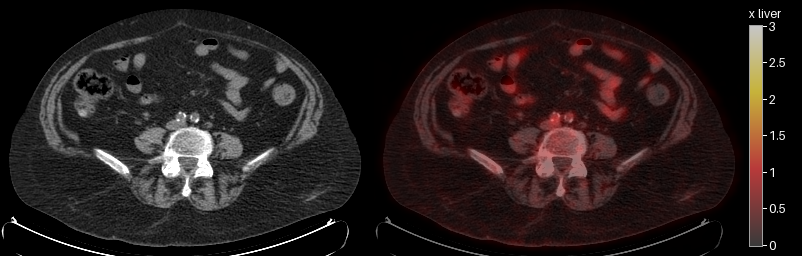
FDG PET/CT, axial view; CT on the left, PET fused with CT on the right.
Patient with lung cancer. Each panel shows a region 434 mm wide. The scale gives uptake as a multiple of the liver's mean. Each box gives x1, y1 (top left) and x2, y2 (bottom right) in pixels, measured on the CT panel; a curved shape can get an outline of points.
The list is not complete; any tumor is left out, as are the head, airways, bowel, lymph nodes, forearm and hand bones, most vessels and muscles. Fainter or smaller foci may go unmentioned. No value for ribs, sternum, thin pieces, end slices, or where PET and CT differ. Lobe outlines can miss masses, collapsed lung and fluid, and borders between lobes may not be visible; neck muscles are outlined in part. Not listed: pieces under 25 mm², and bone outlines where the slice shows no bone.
Level of the iliac crests.
On this slice:
- Left common iliac artery: x1=190 y1=112 x2=199 y2=122
- Right common iliac artery: x1=176 y1=112 x2=186 y2=122
- Right common iliac vein: x1=167 y1=121 x2=177 y2=129
- Left deep back muscles: x1=194 y1=176 x2=241 y2=208; mean uptake 0.3 times the liver's
- Right deep back muscles: x1=132 y1=172 x2=179 y2=205; mean uptake 0.3 times the liver's
- Left psoas: x1=219 y1=135 x2=240 y2=157; mean uptake 0.3 times the liver's
- Right psoas: x1=138 y1=128 x2=163 y2=152; mean uptake 0.3 times the liver's
- Left ilium: x1=249 y1=151 x2=268 y2=164
- Right ilium: outline 98,150 116,159 126,167 127,171 119,172 103,161 97,155
- Vertebrae (parts of two levels): x1=149 y1=127 x2=212 y2=176 and x1=166 y1=167 x2=178 y2=176 and x1=195 y1=168 x2=208 y2=176 and x1=182 y1=180 x2=190 y2=195; mean uptake 0.6 times the liver's